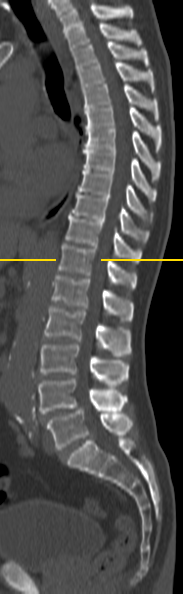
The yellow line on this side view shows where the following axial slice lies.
The line runs through the body of T12.
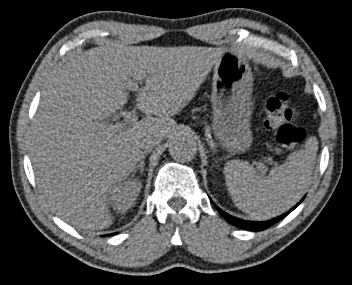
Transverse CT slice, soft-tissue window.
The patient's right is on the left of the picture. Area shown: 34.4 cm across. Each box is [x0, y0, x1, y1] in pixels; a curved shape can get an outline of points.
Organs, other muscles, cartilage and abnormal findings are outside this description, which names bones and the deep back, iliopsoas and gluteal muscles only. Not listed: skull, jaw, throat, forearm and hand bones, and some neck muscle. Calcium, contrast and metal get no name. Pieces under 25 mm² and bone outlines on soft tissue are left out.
Structures:
Part of T11: [172, 231, 181, 244]
T12 vertebra: [154, 162, 199, 221]
Left 8th rib: [314, 84, 324, 109]
Left 9th rib: [322, 147, 328, 172]
Left 10th rib: [279, 204, 302, 226]
Left 11th rib: [234, 231, 253, 238]
Left 12th rib: [199, 194, 214, 213]
Right 8th rib: [29, 91, 39, 116]
Right 9th rib: [25, 156, 33, 184]
Right 10th rib: [52, 218, 79, 237]
Right 11th rib: [108, 234, 125, 244]
Right 12th rib: [148, 197, 153, 211]
Left deep back muscles: [183, 219, 242, 258]
Right deep back muscles: [108, 222, 171, 261]